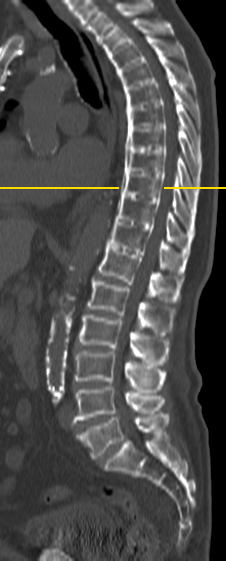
Sagittal CT along the spine; the yellow line, broken over the vertebra, marks the level of the next picture.
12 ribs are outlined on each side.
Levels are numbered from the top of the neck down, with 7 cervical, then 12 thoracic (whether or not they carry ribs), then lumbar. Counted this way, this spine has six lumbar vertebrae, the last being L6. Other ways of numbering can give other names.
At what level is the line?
The line crosses the T10 vertebral body.
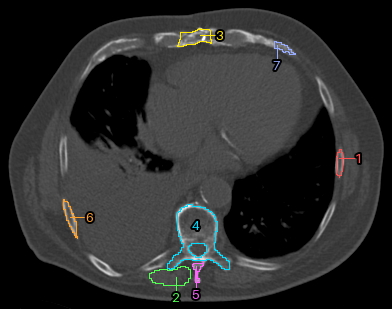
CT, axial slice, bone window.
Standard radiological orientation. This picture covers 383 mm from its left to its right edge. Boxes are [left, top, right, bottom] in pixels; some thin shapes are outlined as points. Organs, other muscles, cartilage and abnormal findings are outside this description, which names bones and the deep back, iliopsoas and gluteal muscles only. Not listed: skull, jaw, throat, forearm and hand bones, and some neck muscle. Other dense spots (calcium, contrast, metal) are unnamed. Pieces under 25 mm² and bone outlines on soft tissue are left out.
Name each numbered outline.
1: left 8th rib
2: right deep back muscles
3: sternum
4: T10 vertebra
5: T9 vertebra
6: right 8th rib
7: left 6th rib
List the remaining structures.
Left 7th rib: [317, 78, 333, 115]
Left 9th rib: [316, 202, 335, 240]
Left 10th rib: [235, 256, 279, 269]
Right 6th rib: [80, 47, 105, 78]
Right 7th rib: [60, 136, 67, 175]
Right 9th rib: [89, 255, 121, 275]
Right 10th rib: [142, 253, 166, 269]
Left deep back muscles: [203, 266, 251, 285]